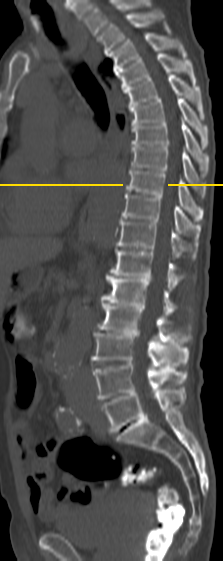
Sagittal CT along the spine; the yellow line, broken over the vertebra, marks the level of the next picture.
Level: T9.
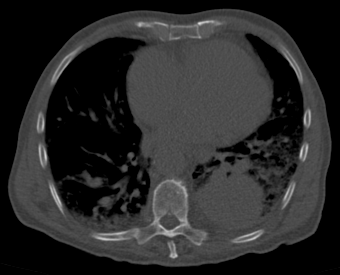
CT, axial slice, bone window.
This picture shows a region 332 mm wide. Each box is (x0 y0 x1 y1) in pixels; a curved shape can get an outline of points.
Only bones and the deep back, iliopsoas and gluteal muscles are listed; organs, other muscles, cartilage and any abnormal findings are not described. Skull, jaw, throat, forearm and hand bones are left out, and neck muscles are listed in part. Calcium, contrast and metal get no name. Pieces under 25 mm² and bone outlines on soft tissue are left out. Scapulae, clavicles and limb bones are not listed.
On this slice:
- Part of T8: (168 241 176 257)
- T9: (137 179 202 244)
- Left rib 5: (282 47 302 83)
- Left rib 6: (303 108 310 127)
- Left rib 7: (299 144 307 161)
- Left rib 8: (282 182 295 209)
- Left rib 9: (231 230 262 241)
- Right rib 5: (51 50 76 84)
- Right rib 6: (37 111 44 134)
- Right rib 7: (39 144 47 167)
- Right rib 8: (49 182 65 217)
- Right rib 9: (92 227 140 240)
- Sternum: (167 24 200 39)
- Left paraspinal muscles: (177 239 219 257)
- Right paraspinal muscles: (128 239 167 255)